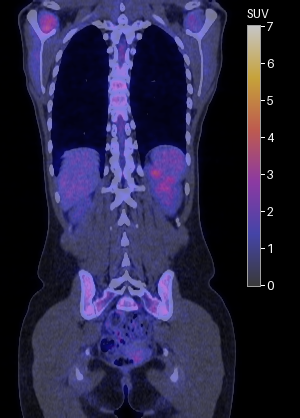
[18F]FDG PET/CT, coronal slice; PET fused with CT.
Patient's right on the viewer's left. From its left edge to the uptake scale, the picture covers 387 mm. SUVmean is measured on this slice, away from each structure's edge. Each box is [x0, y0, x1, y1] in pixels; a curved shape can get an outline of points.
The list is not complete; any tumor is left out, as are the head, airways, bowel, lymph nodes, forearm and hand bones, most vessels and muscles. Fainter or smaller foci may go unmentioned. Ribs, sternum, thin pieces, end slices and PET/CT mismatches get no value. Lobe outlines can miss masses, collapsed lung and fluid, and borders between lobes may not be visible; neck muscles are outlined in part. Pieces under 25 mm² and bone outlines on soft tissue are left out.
The plane lies in the back part of the trunk.
[{"structure": "left kidney", "location": "[162, 180, 182, 215]", "uptake": "SUVmean about 1.9"}, {"structure": "liver", "location": "[57, 148, 99, 209]", "uptake": "SUVmean about 1.7"}, {"structure": "left lower lobe", "location": "[130, 54, 185, 160]", "uptake": "SUVmean about 0.4"}, {"structure": "right lower lobe", "location": "[51, 56, 108, 173]", "uptake": "SUVmean about 0.4"}, {"structure": "left upper lobe", "location": "[136, 26, 184, 74]", "uptake": "SUVmean about 0.4"}, {"structure": "right upper lobe", "location": "[59, 26, 107, 68]", "uptake": "SUVmean about 0.4"}, {"structure": "spleen", "location": "[150, 144, 184, 181]", "uptake": "SUVmean about 1.9"}, {"structure": "left deep back muscles", "location": "[129, 199, 163, 278] and [125, 0, 142, 21]", "uptake": "SUVmean about 0.6"}, {"structure": "right deep back muscles", "location": "[86, 212, 121, 280] and [101, 0, 119, 21]", "uptake": "SUVmean about 0.7"}, {"structure": "left gluteus maximus", "location": "[153, 302, 220, 417]", "uptake": "SUVmean about 0.4"}, {"structure": "right gluteus maximus", "location": "[34, 300, 83, 417] and [79, 382, 89, 391]", "uptake": "SUVmean about 0.4"}, {"structure": "left gluteus medius", "location": "[172, 279, 184, 308]", "uptake": "SUVmean about 0.5"}, {"structure": "right gluteus medius", "location": "[68, 276, 80, 314]", "uptake": "SUVmean about 0.6"}, {"structure": "left ilium", "location": "[158, 270, 173, 320]", "uptake": "SUVmean about 2.0"}, {"structure": "left ischium", "location": "[170, 366, 177, 381]"}, {"structure": "left hip bone", "location": "[164, 349, 166, 355]"}, {"structure": "right ilium", "location": "[78, 270, 94, 320]", "uptake": "SUVmean about 2.0"}, {"structure": "right ischium", "location": "[75, 367, 82, 380]"}, {"structure": "sacrum", "location": "outline 128,287 134,291 138,291 140,287 143,287 152,298 159,300 157,316 153,316 151,312 148,312 142,298 136,293 131,293 and outline 109,285 114,291 124,288 121,293 114,294 97,316 93,302 103,295 104,289 107,289 and [117, 296, 136, 310]", "uptake": "SUVmean about 1.9"}, {"structure": "left clavicle", "location": "[186, 0, 198, 8]"}, {"structure": "right clavicle", "location": "[44, 0, 58, 8]"}, {"structure": "left scapula", "location": "outline 207,9 215,11 215,18 199,43 202,70 198,95 201,66 199,45 196,37 188,35 186,30 199,32 205,21 205,11", "uptake": "SUVmean about 0.9"}, {"structure": "right scapula", "location": "outline 31,9 36,13 37,25 41,32 46,34 54,30 52,35 46,37 41,49 41,83 44,91 42,91 40,83 41,43 34,28 27,20 27,13", "uptake": "SUVmean about 1.0"}, {"structure": "vertebrae (parts of 17 levels)", "location": "[120, 4, 123, 10] and [118, 15, 126, 23] and [103, 21, 140, 35] and [111, 34, 119, 42] and [126, 34, 133, 42] and [113, 49, 117, 63] and [124, 49, 128, 63] and [110, 64, 127, 78] and [108, 79, 126, 93] and [109, 94, 127, 108] and [111, 109, 127, 121] and [125, 124, 129, 134] and [111, 126, 116, 136] and [110, 139, 118, 155] and [124, 139, 132, 158] and [110, 157, 119, 183] and [123, 157, 133, 181] and outline 131,178 133,178 133,183 136,186 143,186 142,190 129,191 131,205 123,198 118,205 115,205 114,192 110,190 101,192 101,189 108,187 112,180 118,189 124,189 129,186 and [133, 201, 135, 207] and [110, 202, 114, 209] and [118, 210, 129, 224] and [120, 232, 128, 245] and [122, 253, 129, 265] and outline 125,270 131,279 139,281 138,286 134,286 127,278 124,278 118,286 114,286 112,279 123,276", "uptake": "SUVmean about 1.6"}, {"structure": "right ribs", "location": "[93, 21, 103, 27] and [63, 30, 74, 42] and [103, 34, 108, 38] and [107, 47, 112, 53] and [56, 51, 60, 61] and [109, 58, 111, 66] and [53, 67, 58, 76] and [49, 84, 53, 95] and [47, 101, 51, 111] and [47, 118, 51, 130] and [106, 122, 110, 130] and [48, 141, 51, 153] and [106, 144, 109, 149] and [49, 165, 52, 175] and [103, 167, 108, 175] and [54, 193, 58, 201]"}, {"structure": "left ribs", "location": "[152, 15, 163, 23] and [142, 21, 149, 27] and [136, 34, 140, 38] and [175, 37, 182, 48] and [130, 47, 135, 53] and [183, 56, 188, 65] and [128, 60, 131, 68] and [185, 69, 190, 80] and [127, 77, 129, 81] and [187, 84, 191, 93] and [186, 99, 191, 108] and [128, 105, 129, 111] and [185, 114, 189, 125] and [130, 120, 134, 128] and [185, 133, 189, 143] and [133, 141, 136, 149] and [186, 154, 189, 164] and [136, 165, 142, 175] and [185, 184, 188, 194] and [176, 219, 179, 226]"}]
Focal uptake at the level of the lower neck or upper chest, 12 cm right of the midline, next to the right scapula, at [42, 17, 53, 31]: peak SUV 3.3 in this picture.